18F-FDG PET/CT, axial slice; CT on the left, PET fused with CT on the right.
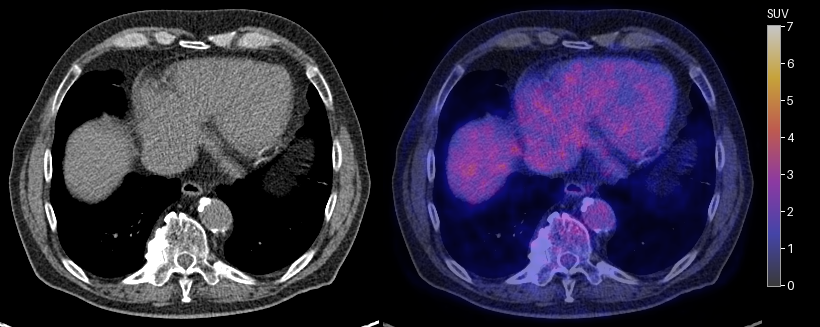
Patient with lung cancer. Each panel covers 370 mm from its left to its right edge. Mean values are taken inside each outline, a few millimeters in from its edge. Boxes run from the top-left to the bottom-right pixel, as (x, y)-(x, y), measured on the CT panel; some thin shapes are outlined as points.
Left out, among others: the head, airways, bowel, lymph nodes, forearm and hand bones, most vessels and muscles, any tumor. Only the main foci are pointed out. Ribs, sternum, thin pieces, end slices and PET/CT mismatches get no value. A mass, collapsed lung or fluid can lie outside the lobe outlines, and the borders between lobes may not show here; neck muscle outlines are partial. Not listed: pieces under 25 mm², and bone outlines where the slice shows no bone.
Level of the lung bases and upper abdomen.
[{"structure": "liver", "location": "(63, 116)-(132, 203)", "uptake": "mean SUV 2.5"}, {"structure": "lower lobe of the left lung", "location": "(216, 136)-(331, 274)", "uptake": "mean SUV 0.5"}, {"structure": "lower lobe of the right lung", "location": "(50, 136)-(179, 277)", "uptake": "mean SUV 0.7"}, {"structure": "middle lobe of the right lung", "location": "(55, 73)-(123, 135)", "uptake": "mean SUV 0.4"}, {"structure": "upper lobe of the left lung", "location": "(304, 85)-(329, 137)"}, {"structure": "heart muscle", "location": "(216, 67)-(292, 155)", "uptake": "mean SUV 2.0"}, {"structure": "right atrium", "location": "(140, 90)-(192, 158)", "uptake": "mean SUV 2.3"}, {"structure": "left ventricle", "location": "(243, 76)-(282, 127)", "uptake": "mean SUV 2.3"}, {"structure": "right ventricle", "location": "(169, 59)-(266, 120)", "uptake": "mean SUV 2.3"}, {"structure": "aorta", "location": "(198, 198)-(232, 230)", "uptake": "mean SUV 2.1"}, {"structure": "IVC", "location": "(141, 148)-(186, 174)", "uptake": "mean SUV 2.3"}, {"structure": "left paraspinal muscles", "location": "(192, 279)-(246, 300)", "uptake": "mean SUV 0.7"}, {"structure": "right paraspinal muscles", "location": "(127, 281)-(179, 301)", "uptake": "mean SUV 0.9"}, {"structure": "vertebrae (parts of two levels)", "location": "(150, 211)-(219, 286) and (181, 279)-(191, 301)", "uptake": "mean SUV 1.8"}, {"structure": "right ribs", "location": "outline (70, 70) (72, 72) (71, 77) (76, 76) (75, 80) (69, 85) (56, 109) (53, 107) (56, 91) and (44, 148)-(51, 180) and (46, 202)-(55, 229) and outline (157, 254) (162, 257) (162, 261) (152, 270) (147, 281) (123, 283) (124, 279) (148, 263) (149, 256) and (63, 258)-(88, 281)"}, {"structure": "left ribs", "location": "(309, 68)-(331, 103) and (333, 141)-(340, 169) and (326, 193)-(336, 218) and (281, 250)-(314, 280) and (214, 261)-(254, 283)"}]